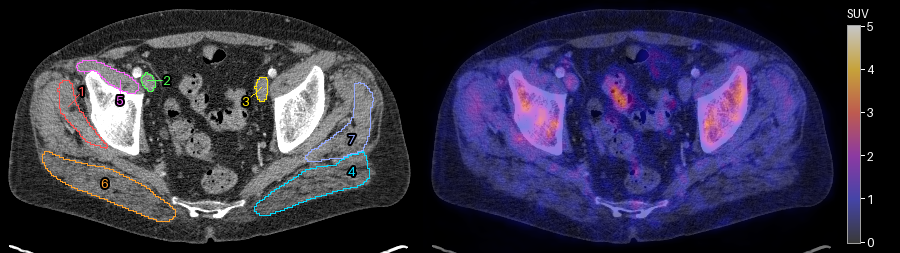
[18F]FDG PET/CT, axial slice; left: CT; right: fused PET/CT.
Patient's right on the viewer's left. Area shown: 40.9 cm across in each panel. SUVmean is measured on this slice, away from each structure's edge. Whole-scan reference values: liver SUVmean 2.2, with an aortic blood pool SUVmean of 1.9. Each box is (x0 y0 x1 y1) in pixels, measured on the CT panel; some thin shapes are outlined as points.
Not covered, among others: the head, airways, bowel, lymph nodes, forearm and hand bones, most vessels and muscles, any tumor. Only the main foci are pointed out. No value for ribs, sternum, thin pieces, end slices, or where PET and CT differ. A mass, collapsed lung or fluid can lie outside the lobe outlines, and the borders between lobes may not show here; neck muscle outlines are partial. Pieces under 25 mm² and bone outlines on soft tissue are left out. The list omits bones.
Pelvis.
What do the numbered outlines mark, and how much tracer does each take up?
1: right gluteus minimus, mean SUV 1.2
2: right external iliac vein
3: left external iliac vein
4: left gluteus maximus, mean SUV 0.6
5: right iliopsoas muscle, mean SUV 1.2
6: right gluteus maximus, mean SUV 0.7
7: left gluteus medius, mean SUV 0.9
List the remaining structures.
Left external iliac artery: (268 68 276 78)
Right external iliac artery: (133 68 141 76)
Right gluteus medius: (33 89 78 156); mean SUV 1.1
Left gluteus minimus: outline 339,74 350,75 353,79 349,105 320,141 308,144 330,110 333,79; mean SUV 0.9
Left iliopsoas muscle: outline 318,52 332,55 332,62 326,67 314,65 286,93 276,96 271,93 271,82 277,75; mean SUV 1.0